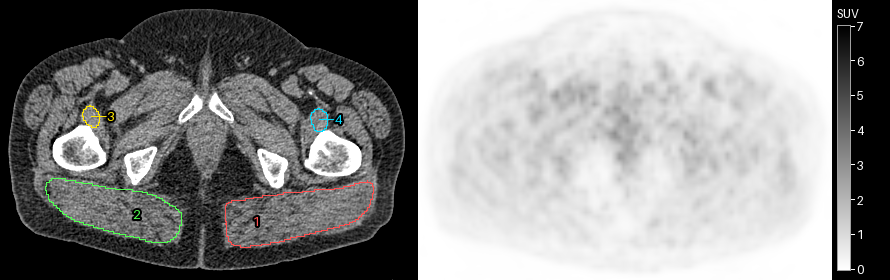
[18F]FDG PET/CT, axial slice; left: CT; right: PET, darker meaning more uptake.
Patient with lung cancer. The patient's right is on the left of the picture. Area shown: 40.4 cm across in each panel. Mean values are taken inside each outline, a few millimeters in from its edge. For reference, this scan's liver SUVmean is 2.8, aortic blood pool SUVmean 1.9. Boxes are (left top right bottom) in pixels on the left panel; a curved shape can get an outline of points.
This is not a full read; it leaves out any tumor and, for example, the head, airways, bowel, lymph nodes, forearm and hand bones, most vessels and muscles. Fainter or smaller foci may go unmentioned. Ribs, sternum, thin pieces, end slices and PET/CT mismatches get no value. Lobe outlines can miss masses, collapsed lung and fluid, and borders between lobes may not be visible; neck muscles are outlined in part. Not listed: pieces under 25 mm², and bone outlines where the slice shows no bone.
The slice passes through the pelvis.
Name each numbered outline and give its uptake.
1: left gluteus maximus, SUVmean 0.8
2: right gluteus maximus, SUVmean 0.8
3: right iliopsoas, SUVmean 1.2
4: left iliopsoas, SUVmean 1.0
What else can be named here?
Left ischium: (257 149 287 188); SUVmean 1.6
Left pubic bone: (208 92 233 124); SUVmean 1.6
Right ischium: (125 146 156 184); SUVmean 1.4
Right pubic bone: (177 95 201 122); SUVmean 2.0
Left femur: (305 130 361 176); SUVmean 1.1
Right femur: (53 125 105 171); SUVmean 1.2